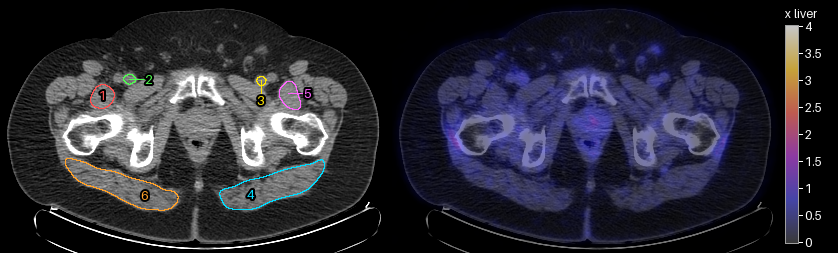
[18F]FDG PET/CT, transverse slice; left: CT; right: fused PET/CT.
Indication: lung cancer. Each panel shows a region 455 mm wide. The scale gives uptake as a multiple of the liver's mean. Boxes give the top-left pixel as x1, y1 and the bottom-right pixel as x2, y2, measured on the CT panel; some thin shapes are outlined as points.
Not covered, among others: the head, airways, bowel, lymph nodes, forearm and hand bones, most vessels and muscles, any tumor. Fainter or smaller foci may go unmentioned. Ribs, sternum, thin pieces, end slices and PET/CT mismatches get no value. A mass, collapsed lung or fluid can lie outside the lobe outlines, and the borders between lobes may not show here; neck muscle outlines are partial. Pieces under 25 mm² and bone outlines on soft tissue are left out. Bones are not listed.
Pelvis.
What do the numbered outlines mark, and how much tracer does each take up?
1: right iliopsoas, mean uptake 0.4 times the liver's
2: right femoral vein
3: left femoral vein
4: left gluteus maximus, mean uptake 0.3 times the liver's
5: left iliopsoas, mean uptake 0.3 times the liver's
6: right gluteus maximus, mean uptake 0.4 times the liver's
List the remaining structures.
Left femoral artery: x1=268 y1=73 x2=276 y2=81
Right femoral artery: x1=114 y1=74 x2=122 y2=82